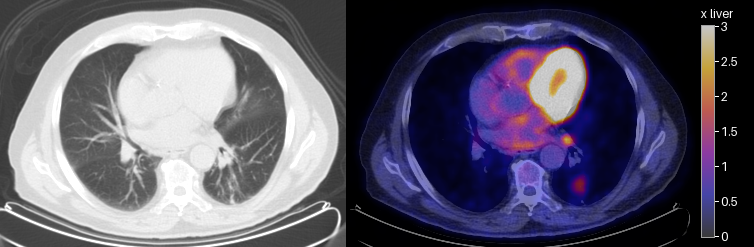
FDG PET/CT, axial slice (lung window); left: CT; right: fused PET/CT.
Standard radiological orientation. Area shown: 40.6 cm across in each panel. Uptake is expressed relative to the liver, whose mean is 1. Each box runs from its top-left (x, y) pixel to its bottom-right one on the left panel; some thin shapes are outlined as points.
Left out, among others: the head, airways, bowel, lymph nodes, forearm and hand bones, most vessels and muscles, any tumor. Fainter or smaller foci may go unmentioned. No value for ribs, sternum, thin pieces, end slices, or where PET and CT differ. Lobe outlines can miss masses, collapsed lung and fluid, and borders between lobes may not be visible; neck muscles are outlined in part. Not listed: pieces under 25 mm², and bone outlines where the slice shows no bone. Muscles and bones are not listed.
The slice passes through the chest.
Lower lobe of the left lung, (203, 111) to (286, 205), about 0.3 x liver. Lower lobe of the right lung, (71, 151) to (161, 211), about 0.3 x liver. Middle lobe of the right lung (59, 43) to (146, 165): about 0.2 x liver. Upper lobe of the left lung, (214, 37) to (284, 134), about 0.2 x liver. Heart muscle outline (209, 49) (220, 49) (228, 56) (232, 66) (232, 78) (221, 106) (211, 116) (204, 117) (198, 111) (214, 100) (223, 80) (224, 68) (220, 59) (211, 55) (198, 63) (186, 94) (179, 92) (176, 85) (188, 64) (199, 53): above the display maximum of 3 x liver. Left atrium (149, 108) to (196, 145): about 1.2 x liver. The right atrium is at (119, 76) to (144, 121), about 0.8 x liver. Left ventricle (177, 56) to (223, 111): about 2.9 x liver. Right ventricle, (144, 48) to (199, 86), about 1.3 x liver. The aorta is at (143, 90) to (169, 115) and (189, 144) to (214, 168), about 0.7 x liver.
Focal uptake in the chest, left of the midline, next to the lower lobe of the left lung and the upper lobe of the left lung, at (211, 135) to (223, 145): up to 2.6 x liver. Focal uptake in the left lung field, in or next to the lower lobe of the left lung, at (225, 179) to (233, 190): up to 1.7 x liver.